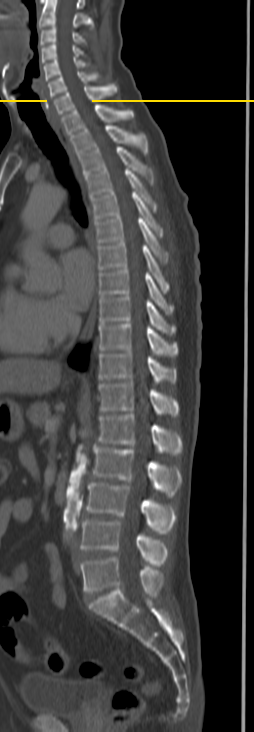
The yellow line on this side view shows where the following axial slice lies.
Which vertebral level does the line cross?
The slice is at C7.
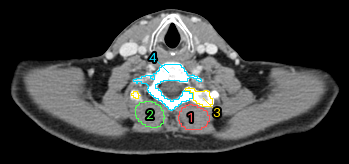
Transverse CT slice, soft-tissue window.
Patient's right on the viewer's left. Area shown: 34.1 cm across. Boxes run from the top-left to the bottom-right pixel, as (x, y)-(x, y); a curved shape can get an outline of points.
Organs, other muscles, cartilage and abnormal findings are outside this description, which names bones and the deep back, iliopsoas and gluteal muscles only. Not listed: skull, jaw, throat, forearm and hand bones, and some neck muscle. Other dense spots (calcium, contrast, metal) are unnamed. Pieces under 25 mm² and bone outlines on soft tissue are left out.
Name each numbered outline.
1: left paraspinal muscles (part)
2: right paraspinal muscles (part)
3: T1
4: C7
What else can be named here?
Left rib 1: (211, 91)-(218, 98)